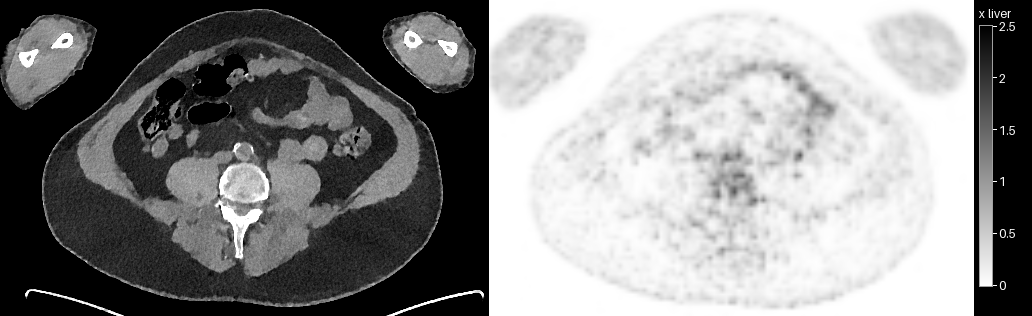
[18F]FDG PET/CT, transverse slice; CT on the left, PET in inverted gray scale on the right.
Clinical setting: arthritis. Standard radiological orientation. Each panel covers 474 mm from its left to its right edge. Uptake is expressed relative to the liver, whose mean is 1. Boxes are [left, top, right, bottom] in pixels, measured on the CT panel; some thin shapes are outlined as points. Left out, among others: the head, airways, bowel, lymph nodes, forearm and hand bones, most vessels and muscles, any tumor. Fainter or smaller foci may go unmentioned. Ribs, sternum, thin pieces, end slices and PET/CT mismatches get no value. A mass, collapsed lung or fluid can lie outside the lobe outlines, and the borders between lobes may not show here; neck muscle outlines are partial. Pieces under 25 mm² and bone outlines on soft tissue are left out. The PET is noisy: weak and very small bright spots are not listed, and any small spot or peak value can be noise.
The slice passes through the abdomen.
Aorta, [235, 142, 252, 159], mean uptake 0.7 times the liver's. The inferior vena cava is at [213, 151, 231, 162]. The left deep back muscles are at [246, 218, 308, 271], mean uptake 0.3 times the liver's. The right deep back muscles are at [175, 215, 231, 268], mean uptake 0.3 times the liver's. The left psoas is at [269, 163, 316, 206], mean uptake 0.2 times the liver's. The right psoas is at [171, 158, 217, 200], mean uptake 0.2 times the liver's. Vertebra, [219, 165, 269, 202] and outline 222,209 231,209 238,220 249,212 258,212 257,221 249,224 244,231 240,257 236,256 232,225 222,217, mean uptake 0.8 times the liver's.